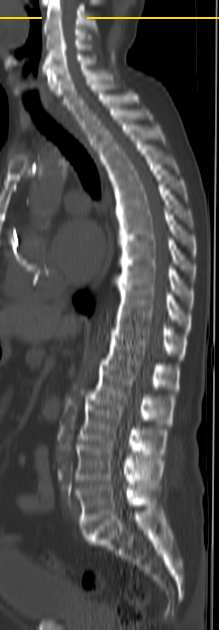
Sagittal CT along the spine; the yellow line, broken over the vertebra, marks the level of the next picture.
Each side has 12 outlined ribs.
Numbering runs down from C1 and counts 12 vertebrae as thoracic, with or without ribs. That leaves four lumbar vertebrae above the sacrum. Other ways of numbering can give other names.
The line runs through the body of C2.
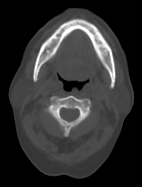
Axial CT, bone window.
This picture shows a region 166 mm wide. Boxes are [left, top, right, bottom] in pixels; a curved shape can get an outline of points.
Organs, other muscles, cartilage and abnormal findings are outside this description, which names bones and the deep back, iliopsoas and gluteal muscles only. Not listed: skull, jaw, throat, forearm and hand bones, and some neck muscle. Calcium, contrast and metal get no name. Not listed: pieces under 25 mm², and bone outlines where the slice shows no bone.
[{"structure": "C2", "location": "[48, 96, 90, 136]"}]